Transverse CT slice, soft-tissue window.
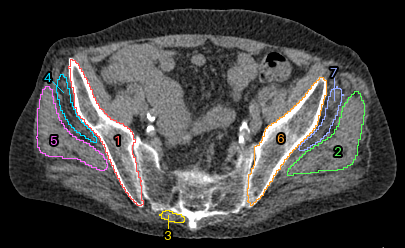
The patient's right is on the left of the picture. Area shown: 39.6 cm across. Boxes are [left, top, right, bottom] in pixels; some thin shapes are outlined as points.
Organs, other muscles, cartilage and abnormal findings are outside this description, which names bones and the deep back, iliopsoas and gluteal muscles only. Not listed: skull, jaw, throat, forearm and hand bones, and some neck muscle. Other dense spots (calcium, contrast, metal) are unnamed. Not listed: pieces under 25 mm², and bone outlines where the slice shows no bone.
The slice passes through the pelvis.
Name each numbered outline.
1: right ilium
2: left gluteus medius
3: right deep back muscles
4: right gluteus minimus
5: right gluteus medius
6: left ilium
7: left gluteus minimus
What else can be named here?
Sacrum: [134, 140, 253, 227]
Left gluteus maximus: outline 341,173 355,174 357,182 341,192 294,202 267,218 251,219 251,214 262,203 291,183
Right gluteus maximus: [47, 163, 133, 215]
Left iliopsoas: outline 316,63 323,65 324,72 280,115 267,118 257,104 259,91 265,86 287,88
Right iliopsoas: [85, 68, 143, 122]